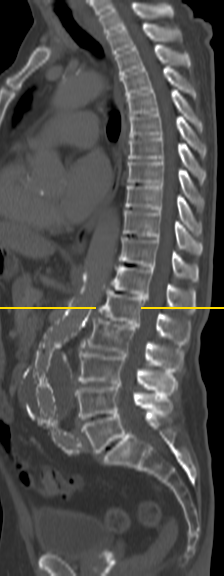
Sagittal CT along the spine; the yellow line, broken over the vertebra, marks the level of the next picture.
The line crosses the L1 vertebral body.
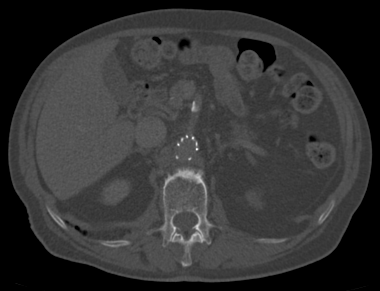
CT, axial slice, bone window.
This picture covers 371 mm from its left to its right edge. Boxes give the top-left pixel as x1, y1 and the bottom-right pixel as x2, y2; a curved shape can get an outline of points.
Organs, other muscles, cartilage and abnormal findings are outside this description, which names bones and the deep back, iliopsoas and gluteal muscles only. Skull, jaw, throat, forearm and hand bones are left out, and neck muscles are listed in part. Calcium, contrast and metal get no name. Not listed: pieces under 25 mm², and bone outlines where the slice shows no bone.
Structures:
- Part of T12: outline 196,232 201,235 202,242 197,240 192,243 188,249 192,263 182,265 185,246 176,240 173,242 174,233 181,233 182,240 188,241 191,239 191,235
- L1 vertebra: x1=146 y1=167 x2=215 y2=245
- Left 11th rib: x1=319 y1=200 x2=335 y2=222
- Left 12th rib: x1=260 y1=238 x2=287 y2=242
- Right 11th rib: x1=46 y1=206 x2=65 y2=228
- Right 12th rib: x1=100 y1=240 x2=128 y2=246
- Left deep back muscles: x1=196 y1=233 x2=268 y2=266
- Right deep back muscles: x1=103 y1=238 x2=179 y2=268
- Left psoas: x1=216 y1=203 x2=222 y2=216
- Right psoas: x1=148 y1=203 x2=156 y2=219